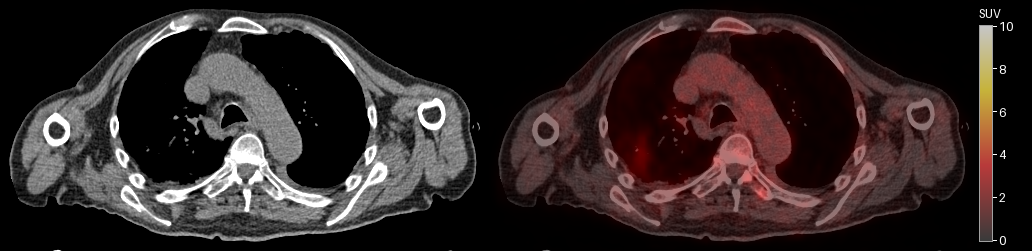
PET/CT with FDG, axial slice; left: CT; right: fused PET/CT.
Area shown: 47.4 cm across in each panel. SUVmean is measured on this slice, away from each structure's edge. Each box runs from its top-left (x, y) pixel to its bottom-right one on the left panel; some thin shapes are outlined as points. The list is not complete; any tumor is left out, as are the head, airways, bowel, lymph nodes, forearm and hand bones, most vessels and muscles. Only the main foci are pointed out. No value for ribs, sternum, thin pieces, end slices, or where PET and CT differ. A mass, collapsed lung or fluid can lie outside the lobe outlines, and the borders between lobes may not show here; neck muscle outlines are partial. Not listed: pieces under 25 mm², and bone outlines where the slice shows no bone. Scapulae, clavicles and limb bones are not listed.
Thoracic level.
Left lower lobe (287, 150) to (355, 190): SUVmean 0.5. Right lower lobe at (154, 172) to (201, 185). Left upper lobe (242, 32) to (369, 160): SUVmean 0.4. Right upper lobe (117, 30) to (230, 176): SUVmean 0.8. Aorta outline (216, 54) (233, 55) (276, 90) (301, 138) (301, 151) (292, 162) (280, 162) (273, 156) (259, 117) (241, 94) (214, 88) (203, 77) (203, 61): SUVmean 1.7. The left deep back muscles are at (253, 189) to (282, 213), SUVmean 1.2. Right deep back muscles (205, 187) to (241, 210): SUVmean 0.9. Sternum: (220, 17) to (265, 32). The vertebrae (parts of two levels) are at (231, 134) to (264, 165) and outline (234, 167) (241, 180) (239, 182) (233, 180) (215, 196) (208, 196) (205, 192) (217, 181) (229, 177) and (250, 170) to (261, 182) and (265, 186) to (281, 199) and (243, 189) to (250, 210), SUVmean 2.1. The right ribs are at outline (173, 21) (178, 22) (184, 29) (153, 43) (136, 60) (140, 50) (160, 30) (169, 26) and (111, 117) to (118, 137) and (116, 149) to (129, 166) and outline (226, 158) (229, 161) (228, 172) (212, 182) (205, 192) (203, 186) (198, 186) (188, 191) (187, 197) (181, 200) (165, 202) (157, 199) (157, 195) (166, 191) (182, 191) (198, 186) (217, 172) and (130, 175) to (144, 188). Left ribs: (327, 40) to (353, 73) and (368, 107) to (375, 128) and (365, 146) to (375, 165) and outline (266, 164) (278, 179) (292, 189) (319, 195) (330, 202) (313, 206) (284, 197) (264, 175) (263, 167) and (345, 175) to (359, 191).